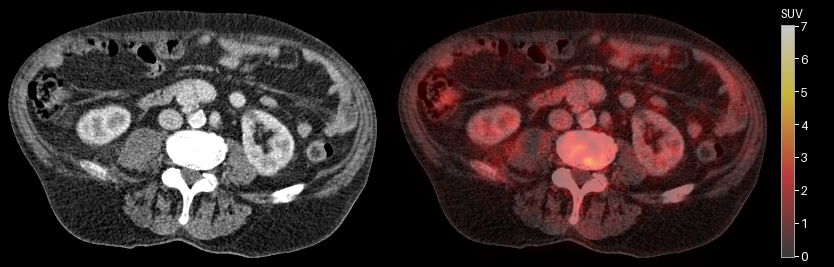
18F-FDG PET/CT, transverse slice; left: CT; right: fused PET/CT.
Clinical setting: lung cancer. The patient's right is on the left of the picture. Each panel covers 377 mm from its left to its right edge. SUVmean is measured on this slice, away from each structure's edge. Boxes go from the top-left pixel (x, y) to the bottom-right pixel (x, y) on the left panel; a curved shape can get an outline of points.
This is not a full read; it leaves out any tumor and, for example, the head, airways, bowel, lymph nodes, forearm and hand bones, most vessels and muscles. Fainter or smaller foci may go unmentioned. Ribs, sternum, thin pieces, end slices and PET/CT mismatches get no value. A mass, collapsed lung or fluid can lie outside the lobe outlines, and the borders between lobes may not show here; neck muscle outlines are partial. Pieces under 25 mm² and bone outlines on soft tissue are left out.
Level of the iliac crests.
The left kidney is at (241, 110) to (294, 175), SUVmean 1.6. The right kidney is at (76, 105) to (129, 144), SUVmean 1.8. Aorta, (187, 110) to (205, 127), SUVmean 1.7. Inferior vena cava, (158, 108) to (182, 129), SUVmean 1.6. The left deep back muscles are at (192, 195) to (248, 237), SUVmean 0.8. Right deep back muscles, (124, 185) to (179, 232), SUVmean 0.6. Left psoas (229, 142) to (254, 183): SUVmean 0.8. Right psoas, (119, 128) to (162, 167), SUVmean 1.0. The left ilium is at (270, 184) to (303, 201). Right ilium: (79, 161) to (106, 178). The vertebrae (parts of two levels) are at (166, 131) to (228, 169) and (163, 168) to (179, 181) and outline (178, 173) (189, 188) (203, 179) (212, 187) (211, 191) (198, 191) (192, 196) (185, 223) (180, 221) (184, 207) (183, 193) (166, 183) (167, 179) and (204, 173) to (217, 186), SUVmean 2.1.